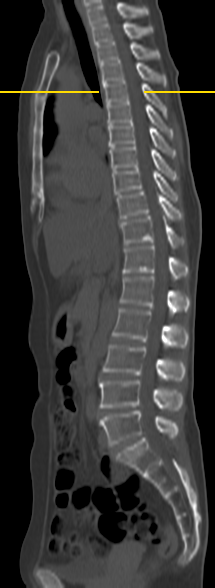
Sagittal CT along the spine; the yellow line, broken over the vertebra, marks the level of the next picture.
The line crosses the T5 vertebral body.
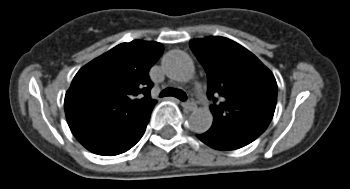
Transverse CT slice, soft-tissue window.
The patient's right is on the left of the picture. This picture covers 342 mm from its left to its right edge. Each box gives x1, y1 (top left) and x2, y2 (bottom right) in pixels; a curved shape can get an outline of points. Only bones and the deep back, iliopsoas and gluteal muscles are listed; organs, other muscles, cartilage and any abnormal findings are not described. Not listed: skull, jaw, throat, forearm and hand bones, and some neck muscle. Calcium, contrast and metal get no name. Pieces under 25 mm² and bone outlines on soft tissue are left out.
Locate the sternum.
At x1=157 y1=31 x2=188 y2=42.
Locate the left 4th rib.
At x1=274 y1=102 x2=280 y2=125.
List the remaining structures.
Right 2nd rib: x1=109 y1=35 x2=131 y2=48
T5 vertebra: x1=150 y1=101 x2=198 y2=151
Left deep back muscles: x1=174 y1=146 x2=206 y2=165
Left 3rd rib: x1=274 y1=70 x2=283 y2=88
Right scapula: outline 32,78 38,86 44,114 61,137 62,142 54,135 43,118 38,99 29,91 29,83
Right 5th rib: x1=61 y1=121 x2=73 y2=141
Right 3rd rib: x1=67 y1=67 x2=79 y2=81
Left scapula: outline 304,91 308,92 308,95 295,109 290,127 274,145 271,155 266,156 274,141 289,124 296,98
Right deep back muscles: x1=137 y1=147 x2=165 y2=166
Right 6th rib: outline 148,126 151,132 132,158 113,163 98,163 84,154 116,156 132,150
Left 5th rib: x1=229 y1=139 x2=257 y2=155
Right 4th rib: x1=58 y1=90 x2=65 y2=106
Left 2nd rib: x1=221 y1=33 x2=246 y2=48